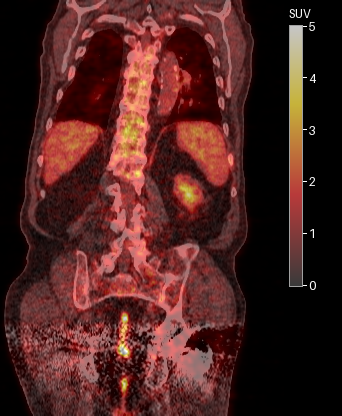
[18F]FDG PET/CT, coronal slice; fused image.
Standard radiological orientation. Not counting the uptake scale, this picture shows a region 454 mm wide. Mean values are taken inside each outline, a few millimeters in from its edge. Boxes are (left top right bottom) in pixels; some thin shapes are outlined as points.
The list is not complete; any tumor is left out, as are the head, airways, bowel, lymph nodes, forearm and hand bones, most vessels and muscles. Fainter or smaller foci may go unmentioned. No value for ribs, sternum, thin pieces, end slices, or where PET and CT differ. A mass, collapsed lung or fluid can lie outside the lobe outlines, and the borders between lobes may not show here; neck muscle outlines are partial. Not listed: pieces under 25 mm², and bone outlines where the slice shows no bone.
The plane lies in the back part of the trunk.
Structures:
Left kidney: (173 172 202 207); SUVmean 2.5
Liver: (45 122 97 183); SUVmean 2.0
Left lower lobe: (167 28 220 125); SUVmean 0.8
Right lower lobe: (57 45 121 128); SUVmean 0.7
Right upper lobe: (89 30 121 46)
Spleen: (176 122 227 185); SUVmean 2.1
Aorta: (156 52 178 115); SUVmean 1.5
Left deep back muscles: (153 0 172 21); SUVmean 0.7
Right deep back muscles: (85 229 111 256) and (122 2 145 21); SUVmean 0.7
Right gluteus maximus: (20 279 74 411); SUVmean 0.8
Left gluteus medius: (188 253 231 321); SUVmean 0.8
Right gluteus medius: (51 249 75 308); SUVmean 0.8
Left gluteus minimus: (185 315 194 323)
Left psoas: (147 178 166 228); SUVmean 0.8
Left hip bone: outline 183,244 197,244 199,247 196,258 190,264 187,278 180,292 180,318 193,331 184,341 182,351 177,359 171,359 166,364 168,372 163,383 153,389 145,381 151,366 151,352 148,347 153,340 155,330 167,316 166,309 159,304 162,289 167,280 166,275 169,272 173,275 180,275 185,267 183,260 174,248; SUVmean 1.1
Right ilium: (73 249 88 308); SUVmean 1.3
Right hip bone: (79 337 97 381); SUVmean 0.9
Sacrum: (89 257 164 304); SUVmean 1.5
Left femur: (189 347 211 378); SUVmean 0.5
Left scapula: outline 226,0 229,0 229,12 223,21 223,27 229,49 230,62 229,95 227,96 225,95 225,88 229,67 221,22 216,16 208,12 201,14 195,6 203,11 210,9 218,13 223,8; SUVmean 1.0
Right scapula: outline 67,0 74,0 79,7 89,7 98,2 102,3 97,8 86,10 80,15 75,35 70,41 66,66 62,70 62,62 68,41 78,23 78,17 74,9 67,5; SUVmean 1.0
Vertebrae (parts of 15 levels): (147 6 150 12) and (142 17 156 27) and (127 21 144 35) and (151 26 163 35) and (134 41 154 61) and (127 58 152 72) and (124 73 153 89) and (119 90 150 108) and (118 107 147 125) and (114 122 149 141) and (111 141 145 158) and (109 159 143 179) and (109 182 119 203) and (131 182 143 194) and (111 201 117 211) and (131 202 145 229) and (115 210 124 231) and (110 219 114 229) and outline 137,219 141,219 144,229 150,227 152,233 145,235 140,231 136,248 128,235 123,238 117,248 115,246 112,248 111,244 122,235 124,227 133,232 136,231 and (129 238 149 259) and (106 247 121 261); SUVmean 2.2
Right ribs: (98 15 125 23) and (82 30 92 38) and (125 36 135 44) and (75 47 85 59) and (68 67 74 80) and (57 90 61 100) and (46 118 51 130) and (38 156 42 164) and (40 189 44 196)
Left ribs: (181 15 201 25) and (164 26 173 35) and (205 34 213 48) and (156 41 160 50) and (213 56 218 66) and (216 77 222 87) and (218 97 223 110) and (223 124 227 136) and (228 154 231 164) and (231 187 235 196)
On PET there is increased uptake at (186 193 190 196), in or next to the left kidney (peak SUV 4.3 in this picture).
There is increased uptake outside the named organs at (119 347 127 353) and (122 315 126 321) (brightest of these: peak above SUV 5, the top of the scale).